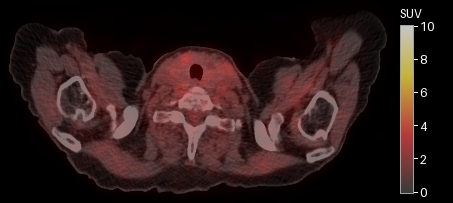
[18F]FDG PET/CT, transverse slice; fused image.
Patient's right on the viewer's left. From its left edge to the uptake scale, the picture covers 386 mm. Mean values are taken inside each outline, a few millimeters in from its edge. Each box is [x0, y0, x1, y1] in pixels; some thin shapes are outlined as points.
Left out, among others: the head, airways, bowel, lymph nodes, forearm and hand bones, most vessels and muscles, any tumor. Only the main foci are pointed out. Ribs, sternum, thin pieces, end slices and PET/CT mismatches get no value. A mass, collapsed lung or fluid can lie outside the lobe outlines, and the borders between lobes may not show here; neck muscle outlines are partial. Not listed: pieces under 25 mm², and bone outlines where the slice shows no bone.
Level of the thoracic inlet.
Outlined structures:
Left thyroid lobe: [196, 60, 213, 87]
Right thyroid lobe: [177, 60, 195, 86]
Left deep back muscles: [198, 134, 222, 162]; SUVmean 1.2
Right deep back muscles: [158, 126, 183, 159]; SUVmean 1.1
Left clavicle: [255, 121, 280, 151]; SUVmean 0.9
Right clavicle: [109, 107, 136, 138]; SUVmean 1.0
Left humerus: [297, 90, 337, 142]; SUVmean 0.6
Right humerus: [56, 76, 95, 121]; SUVmean 0.6
Left scapula: [307, 143, 332, 162] and [268, 118, 281, 142]
Right scapula: [54, 130, 79, 152] and [108, 105, 120, 132]; SUVmean 0.7
Vertebrae (parts of three levels): [192, 88, 203, 93] and [178, 94, 222, 110] and [164, 101, 175, 105] and [153, 111, 183, 122] and [206, 115, 234, 130] and [184, 123, 205, 160]; SUVmean 1.5
Left rib: [233, 121, 239, 127]